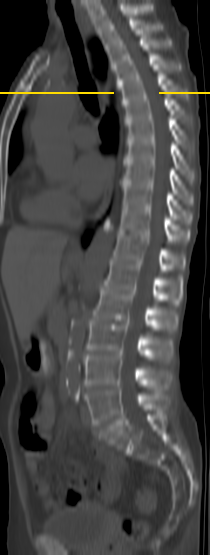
Sagittal CT along the spine; the yellow line, broken over the vertebra, marks the level of the next picture.
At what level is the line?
Level: T5.
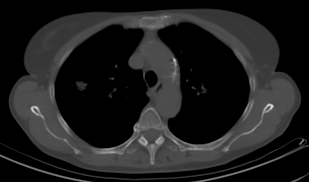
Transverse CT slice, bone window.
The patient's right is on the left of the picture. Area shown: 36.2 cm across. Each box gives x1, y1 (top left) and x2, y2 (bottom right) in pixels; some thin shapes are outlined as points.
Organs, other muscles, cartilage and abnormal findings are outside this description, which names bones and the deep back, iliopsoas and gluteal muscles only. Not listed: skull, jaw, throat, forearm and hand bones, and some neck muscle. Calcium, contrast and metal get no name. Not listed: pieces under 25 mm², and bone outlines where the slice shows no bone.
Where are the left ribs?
At x1=235 y1=50 x2=246 y2=65 and x1=250 y1=77 x2=254 y2=90 and x1=242 y1=101 x2=252 y2=120 and outline 164,127 177,139 193,145 209,144 230,134 221,144 212,149 181,150 164,134.
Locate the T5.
At x1=138 y1=107 x2=163 y2=130 and x1=140 y1=141 x2=163 y2=163.
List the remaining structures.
Left paraspinal muscles: x1=156 y1=147 x2=181 y2=162
Part of T6: x1=127 y1=147 x2=135 y2=153 and x1=139 y1=136 x2=147 y2=143 and x1=155 y1=136 x2=163 y2=143
Left scapula: x1=223 y1=104 x2=273 y2=150
Sternum: x1=139 y1=16 x2=165 y2=29
Right paraspinal muscles: x1=124 y1=148 x2=148 y2=163
Right scapula: x1=31 y1=106 x2=79 y2=153
Right ribs: x1=59 y1=49 x2=71 y2=66 and x1=50 y1=83 x2=54 y2=101 and x1=58 y1=115 x2=70 y2=134 and outline 136,124 139,130 138,136 122,153 96,153 92,150 110,149 121,145 133,135